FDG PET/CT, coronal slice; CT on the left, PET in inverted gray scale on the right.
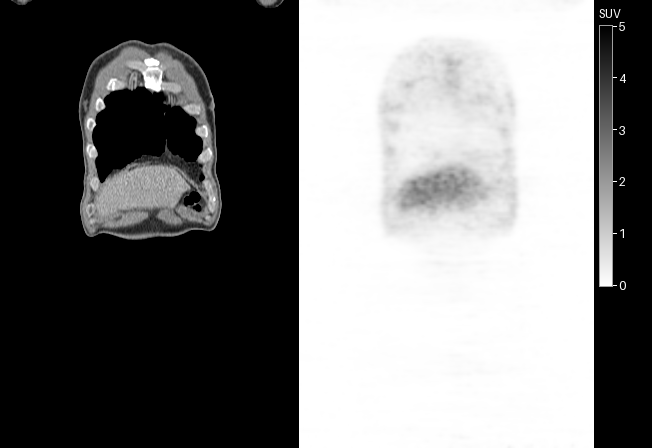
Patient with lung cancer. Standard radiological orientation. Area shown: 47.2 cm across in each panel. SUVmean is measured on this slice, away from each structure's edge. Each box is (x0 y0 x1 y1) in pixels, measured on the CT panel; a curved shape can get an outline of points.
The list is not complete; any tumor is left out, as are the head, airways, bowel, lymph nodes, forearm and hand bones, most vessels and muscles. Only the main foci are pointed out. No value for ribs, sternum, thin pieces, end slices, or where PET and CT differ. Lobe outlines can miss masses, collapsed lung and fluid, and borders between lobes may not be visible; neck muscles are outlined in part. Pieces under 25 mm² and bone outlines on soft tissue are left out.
The plane lies in the front part of the trunk.
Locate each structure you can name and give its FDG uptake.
| Structure | Location | Uptake |
|---|---|---|
| liver | (97 167 189 215) | SUVmean 1.9 |
| right lower lobe | (98 169 109 179) | - |
| right middle lobe | (93 124 165 170) | SUVmean 0.3 |
| left upper lobe | (156 97 200 160) | SUVmean 0.3 |
| right upper lobe | (97 90 165 134) | SUVmean 0.3 |
| sternum | (143 58 161 91) | - |
| right ribs | (108 79 114 91) and (97 99 104 108) and (87 120 96 128) | - |